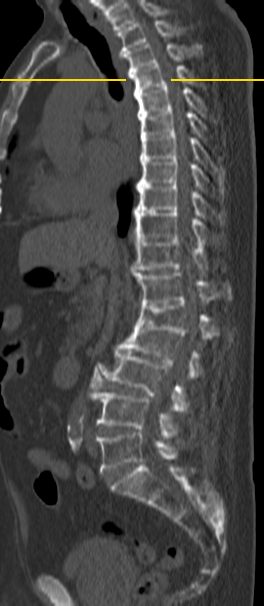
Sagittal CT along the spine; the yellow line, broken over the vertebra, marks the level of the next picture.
The line runs through the body of T4.
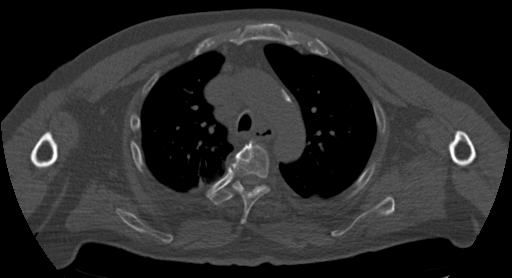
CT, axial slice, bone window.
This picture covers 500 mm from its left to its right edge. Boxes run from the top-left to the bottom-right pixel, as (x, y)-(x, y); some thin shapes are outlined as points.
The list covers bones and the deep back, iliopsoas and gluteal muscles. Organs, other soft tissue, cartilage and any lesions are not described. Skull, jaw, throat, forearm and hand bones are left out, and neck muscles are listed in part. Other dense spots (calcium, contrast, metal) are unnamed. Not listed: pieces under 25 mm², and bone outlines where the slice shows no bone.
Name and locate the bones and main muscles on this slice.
T4: (233, 143)-(269, 177) and outline (264, 186) (268, 187) (269, 191) (261, 195) (249, 207) (242, 223) (244, 201) (238, 190) (251, 192). The part of T5 is at (210, 190)-(232, 205) and (232, 181)-(243, 189). Left rib 2: (312, 39)-(340, 63). Left rib 3 at (374, 101)-(385, 133). Left rib 4: (348, 165)-(373, 197). Right rib 2: (189, 41)-(208, 58). Right rib 3: (143, 73)-(157, 93). The right rib 4 is at (131, 116)-(139, 130). Right rib 5 at (206, 169)-(234, 198) and (131, 142)-(142, 172). Sternum: (233, 23)-(294, 44). The left humerus is at (448, 130)-(475, 166). The right humerus is at (30, 131)-(57, 168). Left scapula: outline (387, 196) (391, 196) (394, 200) (392, 212) (377, 216) (376, 212) (371, 211) (363, 218) (360, 217) (343, 233) (339, 235) (332, 233) (346, 229) (358, 216). The right scapula is at outline (119, 208) (132, 213) (149, 228) (169, 234) (170, 242) (165, 243) (154, 235) (134, 229) (117, 213). Left paraspinal muscles at (254, 198)-(288, 226). The right paraspinal muscles are at (208, 198)-(242, 226).